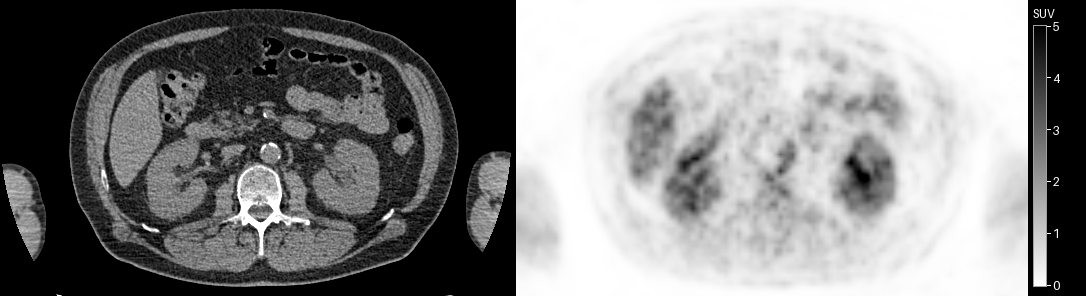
FDG PET/CT, axial slice; left: CT; right: PET, darker meaning more uptake.
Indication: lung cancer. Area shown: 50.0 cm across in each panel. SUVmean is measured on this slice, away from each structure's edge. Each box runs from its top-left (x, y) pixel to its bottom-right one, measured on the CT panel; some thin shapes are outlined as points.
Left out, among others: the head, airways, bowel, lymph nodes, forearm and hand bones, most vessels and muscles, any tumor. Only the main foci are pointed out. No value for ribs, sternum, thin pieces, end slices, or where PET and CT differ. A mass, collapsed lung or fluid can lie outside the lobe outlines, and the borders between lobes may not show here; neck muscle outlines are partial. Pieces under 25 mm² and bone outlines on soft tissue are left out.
Abdominal level.
Outlined structures:
- Left kidney: (314, 139) to (379, 213); SUVmean 2.7, above the liver
- Right kidney: (146, 139) to (207, 218); SUVmean 2.8, above the liver
- Liver: (109, 71) to (162, 186); SUVmean 2.3
- Pancreas: (217, 110) to (250, 138); SUVmean 1.0, below the liver
- Aorta: (260, 142) to (280, 162); SUVmean 2.5, similar to the liver
- Inferior vena cava: (221, 143) to (243, 156)
- Left deep back muscles: (268, 225) to (347, 269); SUVmean 0.9
- Right deep back muscles: (171, 228) to (256, 269); SUVmean 0.9
- Left psoas: (284, 173) to (305, 210); SUVmean 0.7
- Right psoas: (215, 180) to (231, 213); SUVmean 1.0
- Vertebra: outline (255, 165) (270, 168) (279, 177) (279, 212) (308, 220) (308, 224) (302, 221) (286, 224) (282, 219) (276, 223) (271, 221) (262, 233) (260, 255) (257, 228) (250, 223) (241, 223) (240, 219) (236, 223) (229, 219) (241, 210) (238, 179) (243, 171); SUVmean 1.9
- Right ribs: (101, 170) to (108, 187) and (141, 224) to (157, 230)
- Left rib: (383, 210) to (393, 218)
On PET there is increased uptake at (331, 157) to (354, 188), in or next to the left kidney (peak above SUV 5, the top of the scale). Increased uptake in or close to the right kidney lies at (166, 161) to (173, 169) and (175, 156) to (182, 160); highest among them: peak SUV 4.7 in this picture.